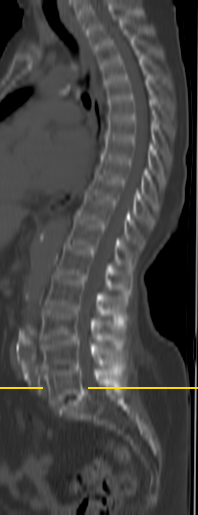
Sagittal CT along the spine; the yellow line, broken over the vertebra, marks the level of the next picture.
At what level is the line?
The slice is at L5.
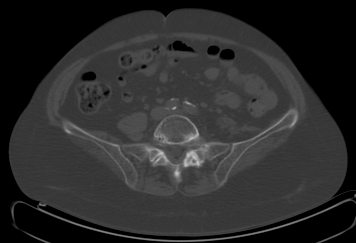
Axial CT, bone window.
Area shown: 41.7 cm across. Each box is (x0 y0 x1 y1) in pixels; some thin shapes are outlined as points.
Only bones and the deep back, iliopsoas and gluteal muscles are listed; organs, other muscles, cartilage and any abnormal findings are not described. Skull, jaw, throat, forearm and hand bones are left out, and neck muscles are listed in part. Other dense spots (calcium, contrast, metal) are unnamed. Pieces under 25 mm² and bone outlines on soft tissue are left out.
Anatomy:
L5 vertebra: (154 115 199 144) and (183 155 197 166) and (153 155 168 165) and (175 167 180 181)
Left ilium: outline 290,110 297,112 295,123 246,149 231,167 225,181 218,184 214,173 231,151 232,144 248,140 265,131
Right ilium: outline 66,121 99,139 118,145 123,156 134,168 136,181 129,186 115,161 93,141 68,133 63,127
Sacrum: (194 142 229 161) and (122 144 163 160)
Left deep back muscles: (184 170 213 194)
Right deep back muscles: (139 167 172 195)
Left gluteus medius: outline 278,132 288,134 283,144 248,168 234,172 237,163 251,148
Right gluteus medius: outline 72,137 91,142 100,148 114,162 119,173 115,174 94,155 76,146 70,140
Left psoas: (216 117 234 131)
Right psoas: (119 113 146 137)
Right iliacus: (98 133 117 141)